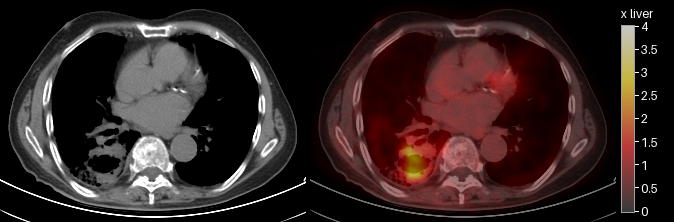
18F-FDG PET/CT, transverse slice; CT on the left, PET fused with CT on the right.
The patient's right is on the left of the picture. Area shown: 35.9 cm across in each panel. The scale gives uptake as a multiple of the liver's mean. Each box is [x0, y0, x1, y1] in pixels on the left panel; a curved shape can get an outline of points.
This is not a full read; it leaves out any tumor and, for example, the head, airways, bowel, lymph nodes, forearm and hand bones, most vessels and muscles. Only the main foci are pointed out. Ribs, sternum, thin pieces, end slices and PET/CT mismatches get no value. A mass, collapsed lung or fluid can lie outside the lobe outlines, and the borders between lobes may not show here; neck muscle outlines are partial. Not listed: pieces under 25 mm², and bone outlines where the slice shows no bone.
The slice passes through the chest.
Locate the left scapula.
At [262, 140, 276, 155].
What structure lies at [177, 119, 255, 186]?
Left lower lobe, mean uptake 0.4 times the liver's.
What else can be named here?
Right deep back muscles: [114, 188, 146, 202]; mean uptake 0.6 times the liver's
Vertebrae (parts of two levels): [134, 138, 169, 171] and [131, 179, 177, 192] and [149, 192, 153, 203]; mean uptake 0.7 times the liver's
Left atrium: [131, 96, 186, 130]; mean uptake 0.8 times the liver's
Aorta: [170, 134, 196, 161] and [131, 71, 154, 93]; mean uptake 0.7 times the liver's
Left upper lobe: [178, 34, 258, 124]; mean uptake 0.3 times the liver's
Left deep back muscles: [156, 189, 191, 201]
Right ventricle: [148, 44, 188, 78]; mean uptake 0.7 times the liver's
Right scapula: [26, 127, 42, 157]
Right lower lobe: outline 111,117 121,120 111,129 117,129 118,134 135,131 135,139 124,144 103,132 97,133 87,148 91,161 84,175 95,184 118,178 106,187 86,186 73,177 61,159 55,130 72,125 100,124; mean uptake 0.7 times the liver's
Right ribs: [63, 35, 87, 56] and [43, 82, 50, 105] and [46, 116, 52, 134] and [50, 144, 60, 170] and [71, 182, 98, 196]
Right atrium: [116, 59, 137, 96]
Sternum: [142, 25, 168, 37]
Right middle lobe: [52, 33, 124, 129]; mean uptake 0.4 times the liver's
Left ribs: [220, 37, 231, 45] and [251, 63, 260, 82] and [258, 97, 264, 113] and [252, 125, 260, 147] and [215, 164, 244, 191]
Myocardium: [183, 67, 207, 95]
A focus of increased uptake lies in the chest, right of the midline, next to the right lower lobe, at [89, 138, 133, 182]; peak uptake 3.0 times the liver's mean.